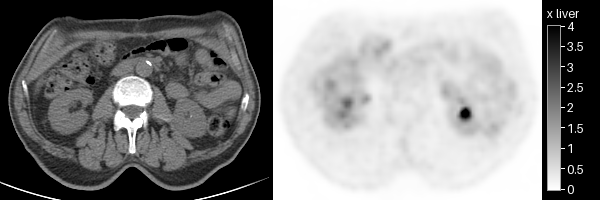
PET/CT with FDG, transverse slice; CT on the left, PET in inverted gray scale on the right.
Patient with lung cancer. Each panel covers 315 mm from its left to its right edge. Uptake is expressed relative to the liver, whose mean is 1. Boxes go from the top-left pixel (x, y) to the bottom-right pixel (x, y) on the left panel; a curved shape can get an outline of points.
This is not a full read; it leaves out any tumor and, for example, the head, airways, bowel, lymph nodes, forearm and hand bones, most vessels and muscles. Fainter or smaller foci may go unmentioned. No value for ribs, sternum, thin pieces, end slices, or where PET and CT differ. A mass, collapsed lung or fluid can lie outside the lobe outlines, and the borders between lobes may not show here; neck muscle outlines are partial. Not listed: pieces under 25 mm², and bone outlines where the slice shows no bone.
Abdomen.
[{"structure": "left kidney", "location": "(174, 99) to (206, 137)", "uptake": "mean uptake 1.5 times the liver's"}, {"structure": "right kidney", "location": "(48, 89) to (91, 133)", "uptake": "mean uptake 1.2 times the liver's"}, {"structure": "liver", "location": "(36, 79) to (44, 92)"}, {"structure": "spleen", "location": "(228, 108) to (234, 116)"}, {"structure": "aorta", "location": "(136, 61) to (152, 76)", "uptake": "mean uptake 0.7 times the liver's"}, {"structure": "inferior vena cava", "location": "(114, 66) to (132, 75)"}, {"structure": "left deep back muscles", "location": "(137, 127) to (183, 167)", "uptake": "mean uptake 0.3 times the liver's"}, {"structure": "right deep back muscles", "location": "(81, 128) to (127, 166)", "uptake": "mean uptake 0.3 times the liver's"}, {"structure": "left psoas", "location": "(154, 90) to (168, 115)"}, {"structure": "right psoas", "location": "(94, 90) to (110, 117)", "uptake": "mean uptake 0.3 times the liver's"}, {"structure": "vertebrae (parts of two levels)", "location": "(114, 77) to (151, 105) and (114, 111) to (123, 130) and (141, 112) to (147, 125) and (120, 118) to (141, 152)"}, {"structure": "left rib", "location": "(242, 95) to (248, 109)"}]
On PET there is increased uptake at (186, 107) to (198, 120), in or next to the left kidney (peak above 4 times the liver's mean, the top of the scale). Increased uptake in or close to the right kidney lies at (70, 99) to (78, 107); peak uptake 2.5 times the liver's mean.